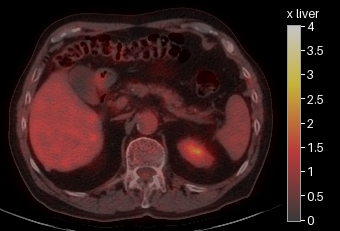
PET/CT with FDG, axial slice; fused image.
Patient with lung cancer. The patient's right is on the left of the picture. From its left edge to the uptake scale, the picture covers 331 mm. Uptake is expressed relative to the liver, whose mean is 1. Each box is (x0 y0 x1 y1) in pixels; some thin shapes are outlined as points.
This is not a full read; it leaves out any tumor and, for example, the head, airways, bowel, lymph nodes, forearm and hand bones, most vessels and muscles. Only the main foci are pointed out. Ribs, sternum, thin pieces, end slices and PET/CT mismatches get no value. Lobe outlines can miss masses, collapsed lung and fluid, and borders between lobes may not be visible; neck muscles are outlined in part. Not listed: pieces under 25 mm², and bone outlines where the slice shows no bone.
Abdomen.
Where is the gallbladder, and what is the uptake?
At (69 66 96 103); mean uptake 0.4 times the liver's.
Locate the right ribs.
At (31 71 39 81) and (25 93 30 103) and (22 118 25 129) and (30 159 39 172) and (66 191 85 196).
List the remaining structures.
Left adrenal gland: (163 117 176 121)
Liver: (30 72 103 171); mean uptake on this slice 1.0 times the whole liver's mean
Portal and splenic vein: (114 97 127 107) and (165 105 181 116)
Inferior vena cava: (115 114 126 119)
Spleen: (217 94 250 160); mean uptake 0.7 times the liver's
Aorta: (136 112 157 134); mean uptake 0.8 times the liver's
Vertebrae (parts of two levels): (124 137 165 191) and (141 181 158 207) and (132 182 141 189); mean uptake 0.6 times the liver's
Left ribs: (242 68 250 78) and (252 92 257 102) and (255 120 259 133) and (237 162 247 175) and (185 185 204 191)
Left deep back muscles: (152 188 210 209); mean uptake 0.3 times the liver's
Pancreas: outline 129,82 164,86 180,97 181,107 187,112 191,109 197,112 207,111 204,117 209,122 197,122 182,116 157,93 127,92; mean uptake 0.6 times the liver's
Right deep back muscles: (82 190 138 211); mean uptake 0.3 times the liver's
Left kidney: (177 138 212 167); mean uptake 1.5 times the liver's